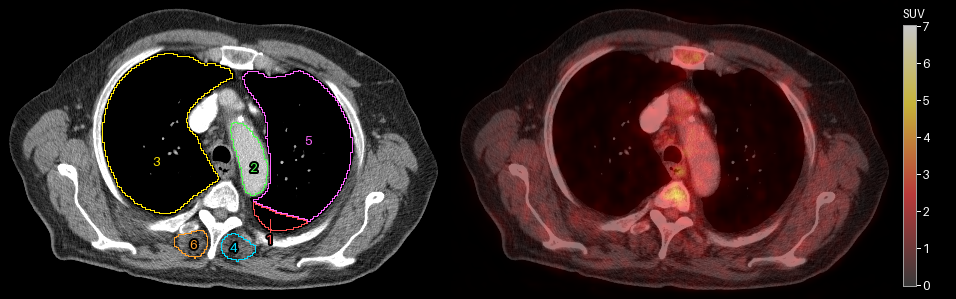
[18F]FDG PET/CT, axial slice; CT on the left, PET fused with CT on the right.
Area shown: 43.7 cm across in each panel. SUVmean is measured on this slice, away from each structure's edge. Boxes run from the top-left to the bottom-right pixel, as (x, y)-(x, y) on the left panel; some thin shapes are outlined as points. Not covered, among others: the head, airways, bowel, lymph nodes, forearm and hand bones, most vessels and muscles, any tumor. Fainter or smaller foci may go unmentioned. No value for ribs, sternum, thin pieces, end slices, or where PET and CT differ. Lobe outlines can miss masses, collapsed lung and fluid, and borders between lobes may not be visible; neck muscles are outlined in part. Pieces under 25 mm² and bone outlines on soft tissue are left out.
Thoracic level.
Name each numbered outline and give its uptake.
1: lower lobe of the left lung
2: aorta, mean SUV 2.2
3: upper lobe of the right lung, mean SUV 0.5
4: left paraspinal muscles, mean SUV 1.3
5: upper lobe of the left lung, mean SUV 0.5
6: right paraspinal muscles, mean SUV 1.0
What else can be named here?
Left scapula: outline (372, 192) (381, 192) (383, 198) (368, 208) (363, 229) (344, 251) (347, 257) (353, 259) (352, 262) (335, 265) (325, 260) (307, 260) (298, 265) (303, 258) (328, 256) (344, 246) (361, 228) (365, 218) (365, 200); mean SUV 1.1
Right scapula: outline (60, 164) (75, 169) (77, 201) (94, 225) (106, 237) (130, 244) (134, 252) (126, 247) (98, 248) (92, 244) (97, 233) (77, 206) (75, 185) (60, 173); mean SUV 1.2
Sternum: (220, 46)-(259, 69)
Vertebrae (parts of two levels): (205, 182)-(238, 210) and (201, 211)-(210, 215) and outline (199, 213) (212, 216) (216, 224) (224, 224) (228, 219) (236, 217) (241, 222) (240, 226) (227, 230) (218, 239) (212, 258) (208, 256) (211, 234) and (179, 222)-(197, 233); mean SUV 3.2
Right ribs: outline (154, 50) (156, 52) (133, 64) (116, 80) (101, 114) (101, 152) (110, 181) (122, 203) (111, 192) (97, 162) (94, 114) (116, 71) (134, 57) and outline (202, 204) (175, 230) (151, 229) (151, 225) (157, 222) (174, 218)
Left ribs: outline (328, 83) (337, 88) (357, 117) (363, 136) (363, 156) (358, 167) (358, 148) (350, 119) and outline (324, 225) (320, 232) (310, 238) (287, 246) (267, 243) (261, 240) (258, 234) (271, 239) (284, 240) (288, 237) (301, 236)